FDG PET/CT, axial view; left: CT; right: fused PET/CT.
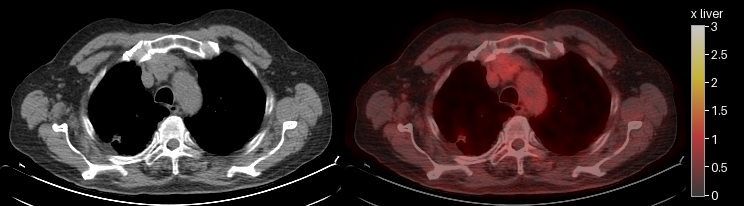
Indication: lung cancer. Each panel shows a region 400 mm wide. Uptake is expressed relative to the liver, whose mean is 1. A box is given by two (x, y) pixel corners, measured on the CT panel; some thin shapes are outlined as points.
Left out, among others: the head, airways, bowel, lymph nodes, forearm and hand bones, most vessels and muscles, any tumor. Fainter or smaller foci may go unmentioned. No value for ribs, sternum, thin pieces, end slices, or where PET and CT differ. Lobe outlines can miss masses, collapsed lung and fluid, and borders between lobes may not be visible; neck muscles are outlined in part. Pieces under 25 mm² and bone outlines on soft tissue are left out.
Thoracic level.
Outlined structures:
- Left lower lobe: (201, 145)-(241, 154)
- Left upper lobe: (184, 54)-(264, 144); mean uptake 0.2 times the liver's
- Right upper lobe: (89, 62)-(168, 154); mean uptake 0.3 times the liver's
- Aorta: (174, 75)-(201, 112); mean uptake 0.6 times the liver's
- Left deep back muscles: (179, 158)-(203, 173); mean uptake 0.4 times the liver's
- Right deep back muscles: (146, 157)-(170, 176); mean uptake 0.4 times the liver's
- Left scapula: outline (287, 121) (296, 124) (284, 131) (282, 142) (272, 153) (256, 163) (255, 168) (259, 171) (257, 175) (240, 170) (227, 174) (233, 165) (248, 165) (273, 149) (280, 141) (283, 123)
- Right scapula: outline (64, 123) (67, 125) (70, 143) (90, 162) (118, 164) (126, 173) (118, 168) (107, 168) (98, 170) (90, 178) (83, 177) (82, 172) (87, 167) (85, 160) (69, 145) (65, 133) (53, 128) (54, 124)
- Sternum: (147, 35)-(202, 52)
- Vertebrae (parts of two levels): (160, 117)-(182, 132) and outline (180, 130) (183, 143) (199, 154) (197, 158) (185, 154) (164, 154) (150, 164) (146, 163) (159, 146) (161, 135) (175, 135) and (171, 156)-(177, 173)
- Right ribs: (122, 51)-(132, 61) and (90, 71)-(104, 92) and (84, 118)-(93, 137) and outline (156, 134) (158, 139) (155, 147) (143, 159) (124, 164) (111, 159) (118, 156) (129, 157) (140, 154) (152, 143)
- Left ribs: (213, 45)-(219, 52) and (244, 60)-(256, 75) and (265, 99)-(271, 114) and (185, 133)-(194, 145) and (246, 133)-(263, 153)